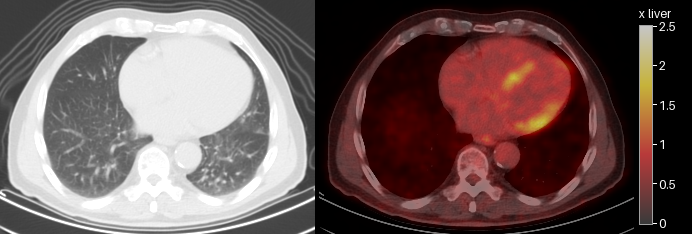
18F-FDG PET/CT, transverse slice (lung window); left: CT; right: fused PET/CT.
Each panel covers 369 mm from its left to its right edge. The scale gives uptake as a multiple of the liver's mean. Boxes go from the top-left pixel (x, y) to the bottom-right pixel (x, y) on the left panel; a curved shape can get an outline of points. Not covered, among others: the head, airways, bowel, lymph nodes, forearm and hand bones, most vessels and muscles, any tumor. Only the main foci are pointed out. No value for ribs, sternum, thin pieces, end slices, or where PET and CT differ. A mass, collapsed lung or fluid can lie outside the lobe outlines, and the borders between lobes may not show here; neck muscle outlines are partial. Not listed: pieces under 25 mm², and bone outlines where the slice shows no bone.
Thoracic level.
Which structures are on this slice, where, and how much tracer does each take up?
Outlined structures:
Left lower lobe: (186, 130) to (268, 196); mean uptake 0.3 times the liver's
Right lower lobe: (43, 93) to (152, 198); mean uptake 0.4 times the liver's
Right middle lobe: (48, 35) to (145, 98); mean uptake 0.2 times the liver's
Left upper lobe: outline (259, 71) (270, 108) (268, 132) (254, 129) (226, 132) (222, 129) (226, 127) (230, 131) (232, 125) (236, 127) (246, 107) (255, 97) (255, 92) (259, 89) and (232, 43) to (247, 56); mean uptake 0.3 times the liver's
Myocardium: outline (223, 56) (235, 58) (247, 67) (251, 77) (250, 90) (238, 113) (226, 125) (216, 130) (201, 130) (195, 123) (218, 120) (239, 97) (244, 82) (240, 69) (232, 63) (224, 62) (212, 67) (194, 82) (173, 88) (173, 83) (201, 63); mean uptake 1.4 times the liver's
Left atrium: (138, 99) to (194, 136); mean uptake 0.7 times the liver's
Right atrium: (118, 54) to (165, 106); mean uptake 0.7 times the liver's
Left ventricle: (173, 63) to (243, 122); mean uptake 0.7 times the liver's
Right ventricle: (149, 38) to (225, 83); mean uptake 0.7 times the liver's
Aorta: (175, 141) to (200, 169); mean uptake 0.7 times the liver's
Left deep back muscles: (158, 195) to (200, 215); mean uptake 0.3 times the liver's
Right deep back muscles: (114, 195) to (148, 215); mean uptake 0.3 times the liver's
Sternum: (153, 25) to (175, 31)
Vertebrae (parts of two levels): (125, 148) to (181, 200) and (151, 202) to (155, 211); mean uptake 0.5 times the liver's
Right ribs: (67, 37) to (82, 52) and (37, 87) to (45, 118) and (35, 134) to (45, 157) and (44, 167) to (62, 193) and (83, 197) to (112, 208)
Left ribs: outline (240, 39) (257, 58) (267, 76) (266, 80) (252, 58) (237, 44) and (270, 107) to (276, 135) and (263, 149) to (276, 171) and (234, 178) to (259, 202) and (199, 195) to (219, 204)